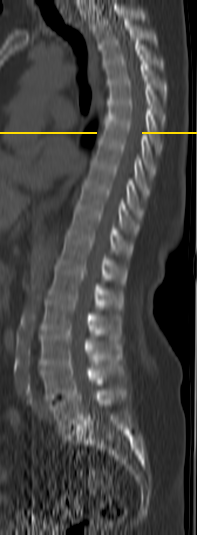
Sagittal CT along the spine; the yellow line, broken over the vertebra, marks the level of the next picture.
The line runs through the body of T7.
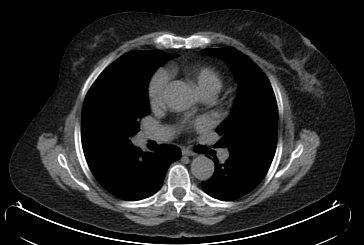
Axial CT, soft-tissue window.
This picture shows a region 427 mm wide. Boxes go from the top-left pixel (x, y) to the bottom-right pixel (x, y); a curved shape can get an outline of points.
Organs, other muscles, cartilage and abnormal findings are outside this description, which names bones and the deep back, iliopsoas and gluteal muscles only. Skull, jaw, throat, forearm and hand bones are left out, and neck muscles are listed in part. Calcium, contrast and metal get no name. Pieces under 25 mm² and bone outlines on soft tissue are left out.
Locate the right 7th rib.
Outline (165, 186) (166, 189) (156, 200) (146, 206) (132, 207) (125, 203) (137, 202) (152, 197).
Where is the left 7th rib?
Outline (193, 185) (210, 198) (229, 203) (226, 206) (212, 206) (192, 188).
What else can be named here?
Left deep back muscles: (184, 204) to (213, 216)
Right 5th rib: (82, 69) to (101, 96)
Right deep back muscles: (144, 204) to (174, 217)
Left 5th rib: (273, 86) to (282, 113)
Part of T6: (174, 203) to (184, 211)
Right scapula: (58, 154) to (88, 189)
Right 6th rib: outline (76, 129) (79, 132) (80, 146) (89, 171) (89, 178) (85, 175) (77, 154) (75, 144)
Left scapula: (275, 146) to (302, 176)
Sternum: (169, 36) to (193, 47)
Left 6th rib: (265, 147) to (281, 184)
T7 vertebra: outline (175, 166) (182, 166) (186, 170) (189, 190) (203, 204) (191, 199) (184, 200) (186, 190) (181, 186) (171, 190) (175, 200) (168, 200) (161, 205) (154, 204) (167, 192) (169, 173)